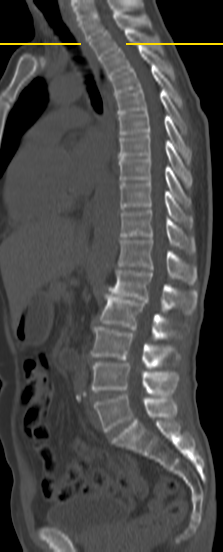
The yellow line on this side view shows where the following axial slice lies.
Level: T3.
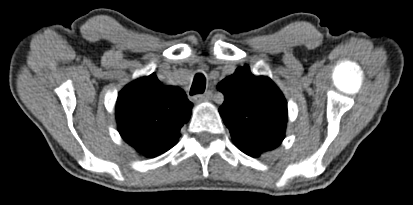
CT, axial slice, soft-tissue window.
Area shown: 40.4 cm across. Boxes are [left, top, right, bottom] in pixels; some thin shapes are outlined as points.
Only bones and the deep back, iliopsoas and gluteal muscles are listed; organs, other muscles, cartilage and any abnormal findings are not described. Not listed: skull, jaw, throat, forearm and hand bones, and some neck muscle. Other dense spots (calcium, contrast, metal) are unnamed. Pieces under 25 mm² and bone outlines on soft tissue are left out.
[{"structure": "T3", "location": "[189, 102, 222, 132] and [195, 144, 219, 175]"}, {"structure": "part of T4", "location": "[172, 139, 199, 163] and [214, 139, 237, 165]"}, {"structure": "left rib 1", "location": "[253, 66, 271, 77]"}, {"structure": "left rib 2", "location": "[287, 101, 296, 120]"}, {"structure": "left rib 3", "location": "[283, 136, 293, 148]"}, {"structure": "left rib 4", "location": "outline 224,135 235,148 262,164 265,168 255,168 241,162 226,146"}, {"structure": "right rib 1", "location": "[134, 64, 154, 78]"}, {"structure": "right rib 2", "location": "[104, 92, 116, 111]"}, {"structure": "right rib 3", "location": "[110, 129, 120, 143]"}, {"structure": "right rib 4", "location": "outline 186,134 183,146 162,165 142,171 132,165 134,162 148,161 163,155"}, {"structure": "left clavicle", "location": "[215, 41, 245, 59]"}, {"structure": "right clavicle", "location": "[163, 44, 191, 58]"}, {"structure": "left humerus", "location": "[331, 59, 363, 96]"}, {"structure": "left scapula", "location": "outline 331,89 352,97 353,103 340,118 338,133 323,156 322,171 312,176 296,175 279,183 290,164 312,155 324,141 328,124 328,92"}, {"structure": "right scapula", "location": "outline 66,81 71,82 76,101 72,122 77,135 93,154 115,162 120,178 105,171 88,169 80,163 83,151 68,126 66,113 55,92"}, {"structure": "left paraspinal muscles", "location": "[210, 158, 234, 177]"}, {"structure": "right paraspinal muscles", "location": "[172, 158, 199, 177]"}]